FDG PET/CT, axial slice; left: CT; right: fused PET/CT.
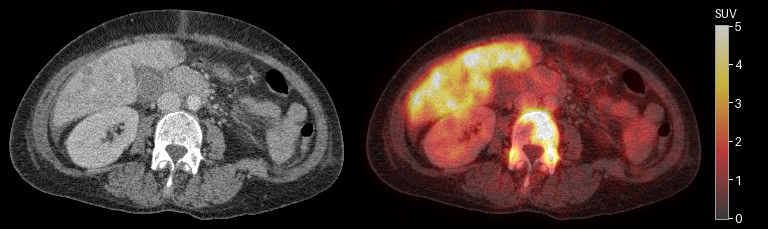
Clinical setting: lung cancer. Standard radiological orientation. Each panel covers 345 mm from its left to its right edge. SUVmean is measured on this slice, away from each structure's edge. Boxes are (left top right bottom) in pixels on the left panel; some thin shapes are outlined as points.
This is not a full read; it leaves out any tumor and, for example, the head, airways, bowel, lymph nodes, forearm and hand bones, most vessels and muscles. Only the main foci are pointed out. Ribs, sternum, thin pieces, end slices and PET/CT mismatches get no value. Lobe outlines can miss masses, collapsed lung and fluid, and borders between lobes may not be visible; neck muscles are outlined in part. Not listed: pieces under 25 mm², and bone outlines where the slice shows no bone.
Abdominal level.
The gallbladder is at (135 67 158 94), SUVmean about 1.3. Right kidney, (67 107 138 166), SUVmean about 1.9. The liver is at (55 41 184 125), SUVmean about 3.0. The pancreas is at (178 67 201 85). Stomach: (210 63 237 83). Aorta: (185 95 201 109). Inferior vena cava, (158 92 180 109), SUVmean about 1.9. Left deep back muscles, (176 169 238 206), SUVmean about 0.6. Right deep back muscles (108 166 164 203): SUVmean about 0.8. The left psoas is at (205 123 223 157), SUVmean about 0.9. The right psoas is at (133 116 152 151), SUVmean about 1.0. Vertebrae (parts of two levels) (151 112 201 173) and (160 161 165 167): SUVmean about 3.9.
There is increased uptake at (107 53 121 65) (peak over SUV 5, where the scale ends).